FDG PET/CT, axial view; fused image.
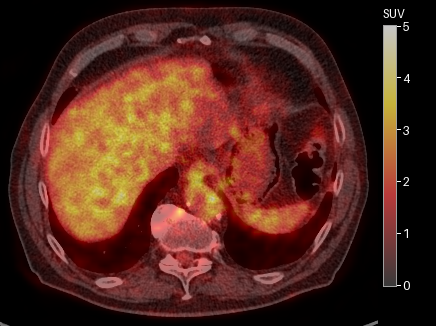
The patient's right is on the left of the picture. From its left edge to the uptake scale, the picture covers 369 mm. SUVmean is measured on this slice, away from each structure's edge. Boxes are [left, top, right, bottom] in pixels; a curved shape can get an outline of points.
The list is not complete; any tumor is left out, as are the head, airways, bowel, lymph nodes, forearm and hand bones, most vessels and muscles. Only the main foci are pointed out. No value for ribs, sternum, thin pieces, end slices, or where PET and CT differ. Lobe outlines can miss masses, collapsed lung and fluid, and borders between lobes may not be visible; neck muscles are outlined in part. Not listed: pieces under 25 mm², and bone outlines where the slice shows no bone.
Level of the lung bases and upper abdomen.
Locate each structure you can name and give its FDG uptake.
Structures:
- Liver: [47, 58, 232, 241]; SUVmean about 2.8
- Left lower lobe: [224, 193, 331, 267]; SUVmean about 0.6
- Right lower lobe: outline 169,168 174,168 177,177 155,202 149,218 148,247 131,266 120,271 90,271 76,264 64,251 53,234 50,210 58,226 73,241 102,244 123,234 136,201 147,185; SUVmean about 0.8
- Right middle lobe: [53, 88, 74, 117]
- Spleen: [241, 202, 308, 234]; SUVmean about 2.5
- Stomach: [215, 105, 280, 201] and [209, 59, 237, 89]; SUVmean about 1.7
- Aorta: [183, 182, 222, 217]; SUVmean about 2.6
- Inferior vena cava: [143, 145, 177, 177]; SUVmean about 2.3
- Left deep back muscles: [193, 272, 249, 295]; SUVmean about 0.8
- Right deep back muscles: [121, 272, 179, 298]; SUVmean about 0.8
- Vertebrae (parts of two levels): [152, 207, 208, 237] and [203, 244, 212, 251] and [161, 255, 177, 264] and [196, 258, 211, 264] and outline 160,264 166,267 175,265 183,270 198,265 209,265 209,269 189,279 189,297 183,298 186,290 181,279 163,271
- Right ribs: [41, 122, 48, 155] and [38, 181, 46, 206] and [47, 233, 65, 260] and [95, 278, 122, 286]
- Left ribs: [333, 113, 345, 141] and [333, 170, 342, 194] and [313, 221, 331, 251] and [255, 272, 283, 283]